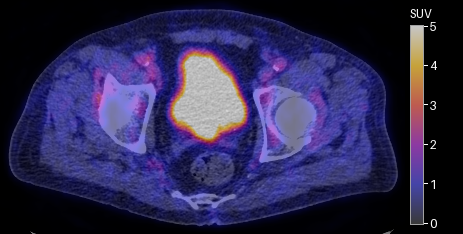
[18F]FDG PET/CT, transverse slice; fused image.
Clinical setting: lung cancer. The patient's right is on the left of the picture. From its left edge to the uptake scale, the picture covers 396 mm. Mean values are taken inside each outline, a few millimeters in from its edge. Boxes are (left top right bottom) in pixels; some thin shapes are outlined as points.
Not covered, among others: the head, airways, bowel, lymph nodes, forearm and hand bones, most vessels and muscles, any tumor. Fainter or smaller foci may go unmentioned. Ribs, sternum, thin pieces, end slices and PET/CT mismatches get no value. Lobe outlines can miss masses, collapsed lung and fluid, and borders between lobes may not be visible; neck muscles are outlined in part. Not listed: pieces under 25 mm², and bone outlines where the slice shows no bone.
Pelvis.
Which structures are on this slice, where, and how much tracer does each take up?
The urinary bladder is at (169 49 247 132), peak above SUV 5, the top of the scale. Left external iliac or femoral artery: (273 58 286 71). The right external iliac or femoral artery is at (136 52 148 65). Left external iliac or femoral vein: (258 66 272 80). Right external iliac or femoral vein: (147 63 160 78). Left gluteus maximus, outline 361,147 365,147 368,153 368,166 355,179 312,186 255,208 243,208 236,203 239,196 259,181 340,158, SUVmean 0.8. The right gluteus maximus is at outline 49,138 76,155 114,164 143,176 162,187 175,201 174,205 153,205 109,186 56,171 44,160 44,146, SUVmean 0.7. Left gluteus medius, (329 103 360 154), SUVmean 0.9. Right gluteus medius (47 81 83 149): SUVmean 0.9. Left gluteus minimus (315 90 342 148): SUVmean 1.0. Right gluteus minimus (78 81 111 142): SUVmean 1.0. The left iliopsoas is at (276 59 323 88), SUVmean 0.9. The right iliopsoas is at (92 50 145 83), SUVmean 1.1. The left ilium and acetabulum are at (253 86 309 162), SUVmean 1.1. The right ilium and acetabulum are at (99 73 155 152), SUVmean 1.0. The sacrum is at (172 190 234 208). Left femur, (275 97 316 137), SUVmean 0.4.